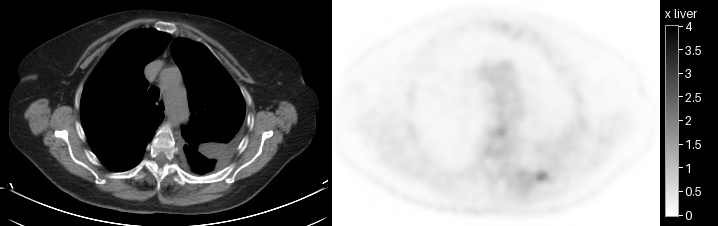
18F-FDG PET/CT, axial slice; CT on the left, PET in inverted gray scale on the right.
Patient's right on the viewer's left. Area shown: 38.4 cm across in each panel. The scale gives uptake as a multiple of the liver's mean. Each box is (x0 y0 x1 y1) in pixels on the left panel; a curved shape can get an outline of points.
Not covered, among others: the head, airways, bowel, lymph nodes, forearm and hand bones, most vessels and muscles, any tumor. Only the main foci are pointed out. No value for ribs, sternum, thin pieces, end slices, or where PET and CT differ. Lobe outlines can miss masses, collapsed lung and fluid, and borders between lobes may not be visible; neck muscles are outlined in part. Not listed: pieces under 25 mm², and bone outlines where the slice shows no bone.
The slice passes through the chest.
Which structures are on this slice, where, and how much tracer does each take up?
| Structure | Location | Uptake |
|---|---|---|
| lower lobe of the left lung | (184 140 214 172) | - |
| lower lobe of the right lung | (92 132 152 170) | about 0.2 x liver |
| upper lobe of the left lung | (171 38 245 148) | about 0.2 x liver |
| upper lobe of the right lung | (80 29 170 146) | about 0.2 x liver |
| aorta | (164 71 186 120) | - |
| left paraspinal muscles | (163 176 183 193) | about 0.5 x liver |
| right paraspinal muscles | (138 172 155 188) | - |
| left scapula | outline 266,131 271,131 272,134 263,141 260,153 251,162 242,167 235,174 231,182 226,181 225,180 238,168 248,162 258,152 262,134 | - |
| right scapula | outline 57,130 65,130 67,132 69,147 74,157 84,163 100,178 104,179 103,182 96,182 94,174 73,159 66,141 55,134 | - |
| sternum | (155 22 175 32) | - |
| vertebrae (parts of three levels) | (153 126 173 145) and (151 144 173 159) and (146 162 165 188) and (163 165 173 171) and (174 177 183 184) | - |
| right ribs | (77 124 84 140) and (87 151 98 165) and (111 159 148 177) | - |
| left ribs | (241 89 250 103) and (248 116 252 128) and (238 139 246 153) and (177 166 231 182) | - |
Focal uptake in the chest, left of the midline, next to a left rib and the lower lobe of the left lung, at (205 173 213 176): up to 1.7 x liver.